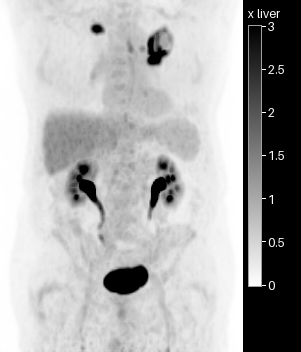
MIP of an FDG PET scan, seen from the front, from the shoulders to the upper thighs; darker means more uptake.
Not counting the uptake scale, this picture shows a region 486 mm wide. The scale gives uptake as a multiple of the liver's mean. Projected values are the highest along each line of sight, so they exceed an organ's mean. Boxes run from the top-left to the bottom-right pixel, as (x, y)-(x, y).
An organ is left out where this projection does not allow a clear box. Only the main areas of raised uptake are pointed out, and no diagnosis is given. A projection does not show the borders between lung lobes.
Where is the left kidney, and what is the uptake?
At (150, 156)-(184, 210); peak above 3 times the liver's mean, the top of the scale.
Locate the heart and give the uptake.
At (101, 71)-(178, 122); peak uptake 1.1 times the liver's mean.
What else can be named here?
Right kidney: (64, 159)-(98, 210); peak above 3 times the liver's mean, the top of the scale
Liver: (42, 110)-(144, 182); projected value about 1.1 x the liver's mean
Spleen: (148, 115)-(200, 172); projected value about 0.7 x the liver's mean
Urinary bladder: (102, 264)-(149, 297); peak above 3 times the liver's mean, the top of the scale
An area of increased uptake lies in the left lung field, in or next to the left upper lobe, covering (146, 27)-(169, 65); peak above 3 times the liver's mean, the top of the scale. Focal uptake in the right lung field, in or next to the right upper lobe, at (90, 22)-(104, 34): peak above 3 times the liver's mean, the top of the scale. Focal uptake in the chest, left of the midline, at (127, 41)-(133, 52): peak uptake 1.7 times the liver's mean.